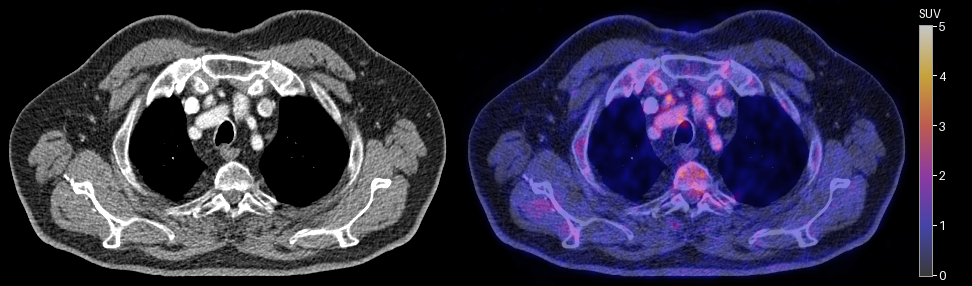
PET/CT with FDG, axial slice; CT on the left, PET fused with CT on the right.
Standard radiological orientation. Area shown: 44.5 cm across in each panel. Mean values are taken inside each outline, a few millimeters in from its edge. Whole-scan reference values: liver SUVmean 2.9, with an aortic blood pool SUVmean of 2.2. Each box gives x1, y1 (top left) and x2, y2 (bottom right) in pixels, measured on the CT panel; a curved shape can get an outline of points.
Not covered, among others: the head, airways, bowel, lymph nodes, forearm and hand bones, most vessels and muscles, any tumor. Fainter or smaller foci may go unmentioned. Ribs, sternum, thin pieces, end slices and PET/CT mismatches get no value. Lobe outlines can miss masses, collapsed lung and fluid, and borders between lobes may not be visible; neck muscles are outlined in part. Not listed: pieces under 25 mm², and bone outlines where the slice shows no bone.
Chest.
Outlined structures:
Upper lobe of the left lung: x1=261 y1=97 x2=346 y2=204; mean SUV 0.5, well below the liver
Upper lobe of the right lung: x1=130 y1=99 x2=203 y2=199; mean SUV 0.6, well below the liver
Left lobe of the thyroid: x1=234 y1=97 x2=248 y2=119
Right lobe of the thyroid: x1=205 y1=97 x2=212 y2=105
Left paraspinal muscles: x1=238 y1=214 x2=271 y2=244; mean SUV 0.9
Right paraspinal muscles: x1=192 y1=213 x2=228 y2=241; mean SUV 1.0
Left clavicle: x1=248 y1=79 x2=263 y2=93
Right clavicle: x1=195 y1=77 x2=207 y2=91
Left scapula: outline 376,178 388,179 390,183 374,191 368,207 350,226 350,234 357,240 355,244 342,246 335,236 328,233 308,234 291,242 303,229 328,227 330,230 348,223 367,204 371,183; mean SUV 0.9
Right scapula: outline 72,181 89,182 97,201 113,216 124,220 134,217 152,220 165,227 172,239 170,241 168,235 155,225 136,220 121,230 117,246 105,246 104,241 110,233 107,220 89,197 72,189; mean SUV 1.2
Sternum: x1=201 y1=55 x2=262 y2=80
Vertebrae (parts of two levels): x1=215 y1=162 x2=252 y2=189 and x1=239 y1=193 x2=270 y2=217 and x1=193 y1=195 x2=229 y2=217; mean SUV 2.0
Right ribs: outline 179,57 184,57 186,63 168,96 157,95 146,104 147,94 155,80 and outline 132,111 134,115 129,128 126,156 139,187 133,186 124,175 113,152 115,137 and x1=201 y1=193 x2=211 y2=201 and x1=169 y1=205 x2=192 y2=213
Left ribs: x1=272 y1=60 x2=303 y2=95 and x1=314 y1=85 x2=340 y2=122 and x1=349 y1=136 x2=362 y2=184 and x1=254 y1=191 x2=274 y2=204